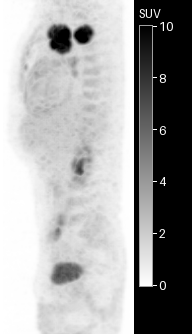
MIP of an FDG PET scan, seen from the left side, from the shoulders to the upper thighs; darker means more uptake.
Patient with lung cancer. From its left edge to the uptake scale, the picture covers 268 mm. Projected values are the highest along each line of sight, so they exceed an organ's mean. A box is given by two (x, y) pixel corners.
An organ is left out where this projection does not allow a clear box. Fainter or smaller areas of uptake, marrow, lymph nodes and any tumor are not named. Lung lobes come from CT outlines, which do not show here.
Urinary bladder, (47, 257)-(87, 291), peak SUV 7.2 in this picture. Kidney region, (65, 135)-(96, 193), peak SUV 7.7 in this picture.
Focal uptake at the level of the chest, at (72, 23)-(96, 45): peak above SUV 10, the top of the scale. An area of increased uptake lies at the level of the chest, covering (45, 22)-(74, 63); peak above SUV 10, the top of the scale. There is a focus of increased uptake at the level of the chest (peak SUV 4.5 in this picture), at (66, 56)-(79, 78). A focus of increased uptake lies at the level of the chest, at (23, 63)-(27, 70); peak SUV 3.6 in this picture.
Further increased uptake at (54, 227)-(60, 237) (peak SUV 5.5 in this picture) lies outside the named organs, though on this projection it may overlap them.